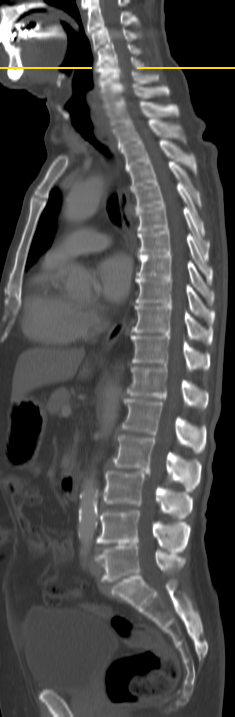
Sagittal CT along the spine; the yellow line, broken over the vertebra, marks the level of the next picture.
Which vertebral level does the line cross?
Level: C5.
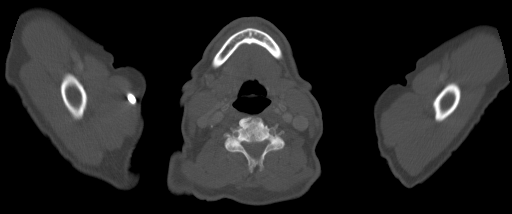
Axial CT, bone window.
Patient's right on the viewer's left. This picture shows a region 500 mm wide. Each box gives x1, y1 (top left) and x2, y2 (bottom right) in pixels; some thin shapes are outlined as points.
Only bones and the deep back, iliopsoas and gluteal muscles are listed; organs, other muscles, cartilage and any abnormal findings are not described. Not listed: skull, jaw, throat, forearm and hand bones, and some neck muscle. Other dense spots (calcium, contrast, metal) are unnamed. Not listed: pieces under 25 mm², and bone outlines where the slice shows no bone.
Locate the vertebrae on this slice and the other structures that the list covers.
C5: x1=224 y1=117 x2=283 y2=171. Left humerus: x1=433 y1=82 x2=460 y2=122. The right humerus is at x1=60 y1=73 x2=87 y2=119. Left paraspinal muscles (part) at x1=268 y1=163 x2=273 y2=171.